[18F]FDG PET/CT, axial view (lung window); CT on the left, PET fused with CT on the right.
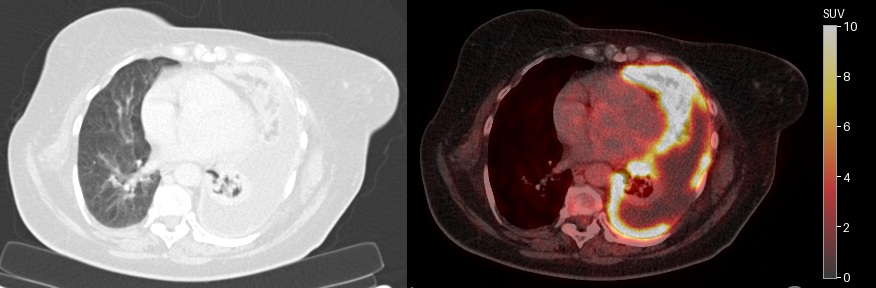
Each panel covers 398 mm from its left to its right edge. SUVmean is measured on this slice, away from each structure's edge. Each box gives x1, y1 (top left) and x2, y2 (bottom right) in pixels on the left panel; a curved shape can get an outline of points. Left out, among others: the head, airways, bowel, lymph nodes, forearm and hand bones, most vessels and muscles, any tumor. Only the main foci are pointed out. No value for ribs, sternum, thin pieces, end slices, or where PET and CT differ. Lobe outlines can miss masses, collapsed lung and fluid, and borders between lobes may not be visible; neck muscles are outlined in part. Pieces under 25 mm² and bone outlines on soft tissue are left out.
The slice passes through the chest.
Left lower lobe: x1=221 y1=181 x2=241 y2=197. The right lower lobe is at x1=77 y1=136 x2=161 y2=227, SUVmean 0.9. The right middle lobe is at x1=78 y1=57 x2=179 y2=145, SUVmean 0.7. Myocardium, x1=205 y1=102 x2=256 y2=153, SUVmean 3.0. Left atrium, x1=160 y1=134 x2=221 y2=159, SUVmean 1.8. The right atrium is at x1=140 y1=83 x2=174 y2=142, SUVmean 1.8. Left ventricle, x1=197 y1=114 x2=244 y2=145, SUVmean 2.1. Right ventricle, x1=172 y1=72 x2=241 y2=108, SUVmean 1.9. The aorta is at x1=174 y1=163 x2=201 y2=185, SUVmean 2.5. Left deep back muscles x1=174 y1=237 x2=211 y2=258: SUVmean 1.4. The right deep back muscles are at x1=126 y1=234 x2=161 y2=252, SUVmean 0.9. Sternum: x1=204 y1=53 x2=215 y2=60. Vertebrae (parts of two levels) at x1=153 y1=188 x2=180 y2=217 and x1=176 y1=188 x2=189 y2=206 and x1=176 y1=221 x2=188 y2=230 and x1=150 y1=227 x2=186 y2=246. Right ribs: x1=111 y1=57 x2=131 y2=73 and x1=86 y1=86 x2=99 y2=99 and x1=72 y1=117 x2=80 y2=135 and x1=74 y1=168 x2=90 y2=222 and x1=145 y1=209 x2=155 y2=226. Left ribs at x1=277 y1=69 x2=288 y2=85 and x1=297 y1=100 x2=305 y2=115 and x1=300 y1=133 x2=305 y2=147 and x1=283 y1=173 x2=294 y2=199 and outline 191,213 196,222 215,237 236,240 255,234 256,236 244,244 233,246 204,241 188,221.
An area of increased uptake lies in the chest, left of the midline, next to a left rib, covering x1=178 y1=162 x2=265 y2=241; peak above SUV 10, the top of the scale. Increased uptake in the chest, left of the midline covers x1=217 y1=62 x2=299 y2=150 (peak above SUV 10, the top of the scale). An area of increased uptake lies in the chest, left of the midline, covering x1=277 y1=120 x2=302 y2=191; peak above SUV 10, the top of the scale.